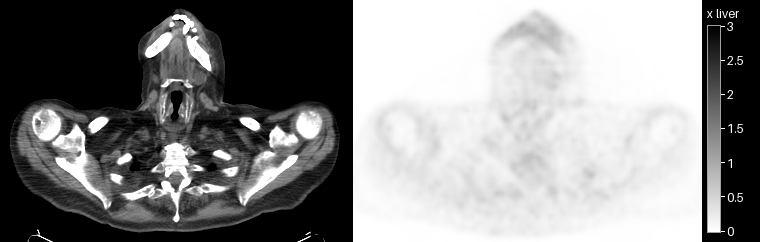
FDG PET/CT, axial slice; CT on the left, PET in inverted gray scale on the right.
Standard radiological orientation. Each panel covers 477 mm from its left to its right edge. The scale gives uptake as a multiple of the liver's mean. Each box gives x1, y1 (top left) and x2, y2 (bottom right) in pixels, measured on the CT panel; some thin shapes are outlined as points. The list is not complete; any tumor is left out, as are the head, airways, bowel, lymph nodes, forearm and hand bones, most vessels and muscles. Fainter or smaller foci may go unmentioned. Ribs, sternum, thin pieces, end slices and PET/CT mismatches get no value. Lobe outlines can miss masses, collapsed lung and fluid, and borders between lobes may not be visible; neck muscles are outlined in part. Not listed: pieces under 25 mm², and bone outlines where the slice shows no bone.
Level of the thoracic inlet.
Outlined structures:
- Right upper lobe: x1=130 y1=165 x2=138 y2=171
- Left deep back muscles: x1=182 y1=193 x2=202 y2=212; mean uptake 0.3 times the liver's
- Right deep back muscles: x1=151 y1=195 x2=173 y2=215; mean uptake 0.3 times the liver's
- Left clavicle: x1=242 y1=118 x2=260 y2=130
- Right clavicle: x1=88 y1=118 x2=105 y2=132
- Left humerus: x1=297 y1=114 x2=320 y2=138
- Right humerus: x1=33 y1=111 x2=60 y2=139; mean uptake 0.1 times the liver's
- Left scapula: outline 264,153 274,153 271,162 280,165 289,156 298,156 291,165 244,203 240,199 240,194 260,174 261,169 256,159 and x1=270 y1=128 x2=297 y2=145; mean uptake 0.3 times the liver's
- Right scapula: outline 75,127 78,127 84,135 83,148 87,154 85,167 88,179 104,193 108,202 107,206 55,160 55,157 61,157 72,162 78,156 77,151 70,151 54,144 59,135 66,136; mean uptake 0.3 times the liver's
- Vertebrae (parts of four levels): x1=165 y1=143 x2=181 y2=149 and x1=163 y1=149 x2=187 y2=165 and outline 166,167 184,167 191,175 191,179 186,185 179,189 185,177 178,170 172,171 166,176 and x1=162 y1=182 x2=173 y2=194 and x1=188 y1=186 x2=201 y2=195 and x1=149 y1=189 x2=164 y2=198 and x1=173 y1=193 x2=177 y2=196 and x1=174 y1=204 x2=178 y2=220; mean uptake 0.7 times the liver's
- Right ribs: x1=160 y1=150 x2=164 y2=156 and x1=118 y1=154 x2=131 y2=164 and x1=153 y1=163 x2=164 y2=171 and x1=112 y1=175 x2=122 y2=183 and x1=125 y1=185 x2=154 y2=198
- Left ribs: x1=185 y1=148 x2=195 y2=156 and x1=214 y1=151 x2=229 y2=159 and x1=190 y1=165 x2=202 y2=171 and x1=222 y1=168 x2=236 y2=175 and x1=201 y1=184 x2=225 y2=191